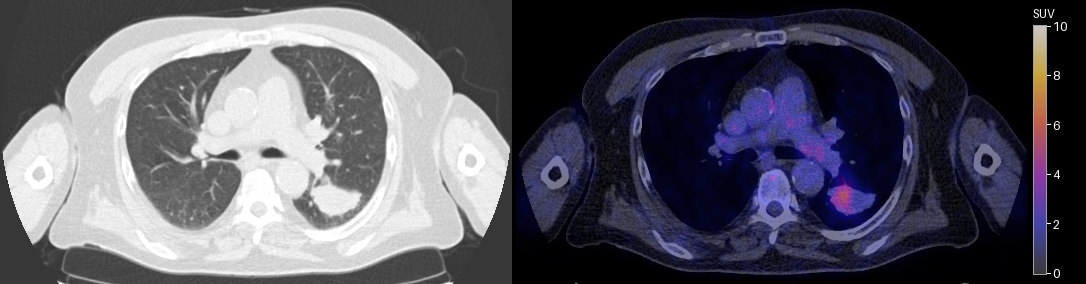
FDG PET/CT, axial view (lung window); CT on the left, PET fused with CT on the right.
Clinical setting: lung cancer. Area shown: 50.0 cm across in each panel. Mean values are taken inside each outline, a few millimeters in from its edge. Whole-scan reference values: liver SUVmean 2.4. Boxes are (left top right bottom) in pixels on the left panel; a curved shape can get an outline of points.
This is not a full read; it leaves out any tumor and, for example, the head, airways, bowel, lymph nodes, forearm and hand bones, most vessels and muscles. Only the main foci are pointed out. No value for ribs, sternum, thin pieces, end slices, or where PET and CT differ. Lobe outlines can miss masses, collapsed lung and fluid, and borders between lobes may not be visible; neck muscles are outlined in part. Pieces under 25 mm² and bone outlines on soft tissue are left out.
Chest.
| Structure | Location | Uptake |
|---|---|---|
| left lower lobe | outline 311,173 320,180 312,187 313,203 332,222 340,221 343,213 353,210 359,196 370,199 344,224 318,229 295,209 292,201 303,193 | - |
| right lower lobe | (147 163 240 230) | SUVmean 0.5, well below the liver |
| left upper lobe | (271 45 387 196) | SUVmean 0.5, well below the liver |
| right upper lobe | (126 48 250 196) | SUVmean 0.5, well below the liver |
| aorta | (275 159 308 195) and (224 88 257 121) | SUVmean 1.8, below the liver |
| pulmonary artery | outline 271,79 282,80 287,86 288,116 297,132 319,153 320,161 316,167 301,162 273,136 248,144 212,147 215,142 227,140 255,121 261,108 260,88 | SUVmean 2.1, similar to the liver |
| left deep back muscles | (263 225 302 250) | SUVmean 0.5 |
| right deep back muscles | (217 223 253 250) | SUVmean 0.7 |
| left humerus | (458 144 484 175) | SUVmean 0.5 |
| right humerus | (25 156 51 188) | SUVmean 0.6 |
| left scapula | (348 237 369 253) | - |
| right scapula | (139 233 174 257) | - |
| sternum | (239 30 270 45) | - |
| vertebrae (parts of two levels) | (228 171 283 227) and (254 231 260 242) | SUVmean 1.7 |
| right ribs | (174 49 190 58) and (131 69 146 88) and (117 116 125 135) and (123 159 134 190) | - |
| left ribs | (358 54 376 72) and (383 97 393 118) and (388 136 396 165) and outline 381,189 382,196 376,209 348,235 321,239 305,233 304,230 320,233 347,225 365,210 and (276 200 283 209) | - |
There is a focus of increased uptake in the chest, left of the midline, next to the left lower lobe and the left upper lobe (peak SUV 5.3 in this picture), at (316 184 336 211).